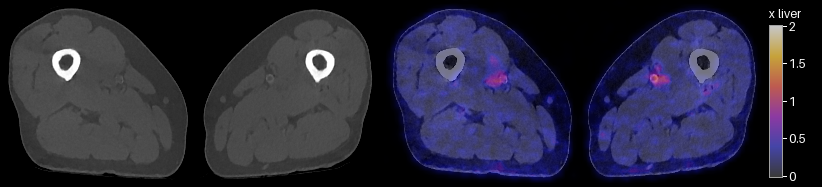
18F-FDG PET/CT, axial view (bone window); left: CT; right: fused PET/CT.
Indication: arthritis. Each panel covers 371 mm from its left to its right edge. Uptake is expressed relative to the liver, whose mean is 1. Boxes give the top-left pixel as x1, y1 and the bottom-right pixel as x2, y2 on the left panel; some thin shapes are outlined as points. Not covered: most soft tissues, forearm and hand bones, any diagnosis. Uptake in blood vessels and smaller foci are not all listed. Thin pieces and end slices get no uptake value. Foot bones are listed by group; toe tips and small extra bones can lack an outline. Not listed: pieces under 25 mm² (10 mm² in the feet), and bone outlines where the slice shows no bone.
Thighs.
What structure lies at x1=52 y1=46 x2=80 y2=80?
Right femur, about 0.1 x liver.
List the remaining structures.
Left femur: x1=305 y1=46 x2=335 y2=80; about 0.1 x liver